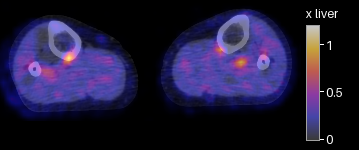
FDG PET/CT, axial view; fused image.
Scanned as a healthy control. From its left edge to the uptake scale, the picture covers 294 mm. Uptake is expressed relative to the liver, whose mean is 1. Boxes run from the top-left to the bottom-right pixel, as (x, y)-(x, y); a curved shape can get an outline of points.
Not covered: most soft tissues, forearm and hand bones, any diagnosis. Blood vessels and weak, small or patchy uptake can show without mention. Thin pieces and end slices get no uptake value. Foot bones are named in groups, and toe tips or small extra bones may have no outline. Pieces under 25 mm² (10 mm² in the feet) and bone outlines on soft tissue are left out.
Lower legs.
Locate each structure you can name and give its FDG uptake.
Left fibula: (257, 55)-(269, 69). Right fibula: (29, 62)-(40, 76). Left tibia (217, 15)-(248, 53): mean uptake 0.1 times the liver's. The right tibia is at (48, 21)-(80, 60), mean uptake 0.2 times the liver's.